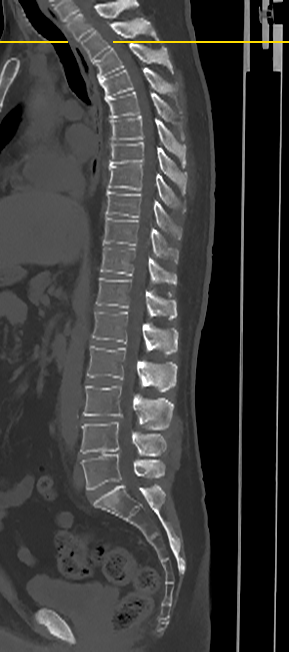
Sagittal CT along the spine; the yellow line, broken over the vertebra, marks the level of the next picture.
Level: T2.
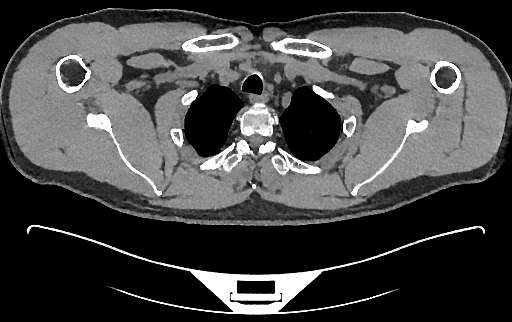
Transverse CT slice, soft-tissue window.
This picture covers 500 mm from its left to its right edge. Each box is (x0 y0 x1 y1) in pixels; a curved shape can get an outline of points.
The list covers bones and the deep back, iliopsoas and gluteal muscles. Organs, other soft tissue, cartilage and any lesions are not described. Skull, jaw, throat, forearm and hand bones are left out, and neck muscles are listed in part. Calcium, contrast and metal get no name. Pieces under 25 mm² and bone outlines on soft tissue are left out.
T2 vertebra: (239 108 272 136). Part of T3 at (224 140 251 170) and outline 267,141 272,143 272,154 278,155 283,160 284,167 287,169 286,173 282,174 276,170 268,153 261,154 261,148 267,144. Left 1st rib at (312 86 333 97). Left 2nd rib at (343 116 354 135). Left 3rd rib at outline 277,148 292,158 310,166 322,168 323,171 315,174 295,171 289,168. Right 1st rib: (181 90 196 103). Right 2nd rib: (171 129 183 145). The right 3rd rib is at outline 235,142 235,147 227,154 219,166 204,170 198,169 201,164 215,157. The left clavicle is at (272 37 331 56). Right clavicle at (183 32 241 51). Left humerus at (431 60 461 93). Right humerus at (55 54 89 93). The left scapula is at outline 410,120 419,123 424,120 427,122 426,128 421,133 410,134 387,167 374,179 364,183 357,194 353,194 356,186 374,177 398,151. Right scapula at outline 89,114 108,117 112,136 129,165 145,175 160,194 155,193 148,180 127,167 108,133 95,130 87,124. Left deep back muscles: (258 161 287 189). Right deep back muscles at (220 160 251 191).